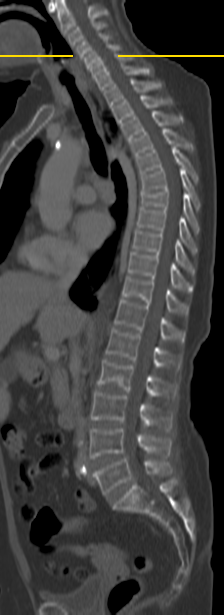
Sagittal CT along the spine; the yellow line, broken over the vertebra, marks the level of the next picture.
Level: C5.
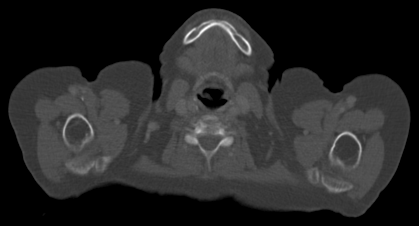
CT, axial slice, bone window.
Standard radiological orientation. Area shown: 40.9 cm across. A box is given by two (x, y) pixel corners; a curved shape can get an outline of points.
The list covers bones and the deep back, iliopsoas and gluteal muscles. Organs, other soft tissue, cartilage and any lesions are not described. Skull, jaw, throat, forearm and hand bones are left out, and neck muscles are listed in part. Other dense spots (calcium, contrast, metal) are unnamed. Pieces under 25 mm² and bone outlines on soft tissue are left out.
Labeled structures:
- Part of C4: (202, 115)-(217, 119)
- C5 vertebra: (187, 120)-(234, 136)
- Part of C6: (186, 134)-(232, 159)
- Left clavicle: (307, 169)-(320, 182)
- Right clavicle: (93, 156)-(112, 170)
- Left humerus: (329, 130)-(361, 170)
- Right humerus: (63, 112)-(94, 154)
- Left scapula: (321, 172)-(351, 192)
- Right scapula: (67, 153)-(93, 174)
- Left deep back muscles (part): (215, 151)-(235, 173)
- Right deep back muscles (part): (176, 151)-(198, 171)